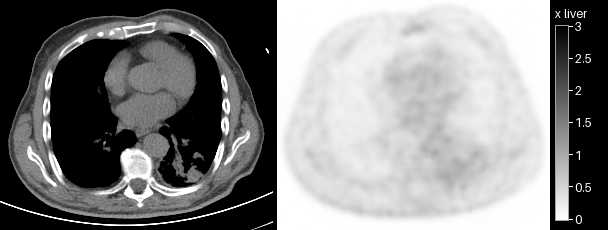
FDG PET/CT, axial slice; left: CT; right: PET, darker meaning more uptake.
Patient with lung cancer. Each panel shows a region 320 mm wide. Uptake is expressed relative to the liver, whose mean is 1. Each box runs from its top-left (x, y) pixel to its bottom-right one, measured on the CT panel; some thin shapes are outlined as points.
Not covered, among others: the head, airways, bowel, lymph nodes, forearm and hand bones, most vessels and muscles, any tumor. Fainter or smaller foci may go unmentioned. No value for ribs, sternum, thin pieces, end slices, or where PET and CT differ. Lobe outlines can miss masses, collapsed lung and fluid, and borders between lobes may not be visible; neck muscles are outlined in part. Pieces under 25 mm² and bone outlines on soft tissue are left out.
Thoracic level.
Left lower lobe, (158, 116) to (217, 187), mean uptake 0.6 times the liver's. Right lower lobe (53, 115) to (135, 187): mean uptake 0.3 times the liver's. Right middle lobe, (51, 39) to (124, 139), mean uptake 0.2 times the liver's. Left upper lobe, (176, 34) to (221, 143), mean uptake 0.2 times the liver's. Myocardium at (162, 58) to (195, 97). Left atrium, (119, 92) to (173, 125), mean uptake 0.7 times the liver's. Right atrium, (103, 54) to (128, 95), mean uptake 0.7 times the liver's. Left ventricle at (161, 76) to (164, 84). Right ventricle (139, 41) to (179, 68): mean uptake 0.6 times the liver's. Aorta (127, 65) to (153, 91) and (143, 133) to (169, 157): mean uptake 0.8 times the liver's. Left deep back muscles (145, 195) to (176, 209): mean uptake 0.5 times the liver's. Right deep back muscles (103, 196) to (134, 209): mean uptake 0.5 times the liver's. Left scapula at (225, 132) to (249, 163). Right scapula: outline (29, 147) (41, 160) (47, 176) (55, 185) (46, 179) (39, 165) (28, 156) (27, 152). The sternum is at (122, 22) to (155, 36). Vertebrae (parts of two levels): (125, 151) to (149, 164) and (125, 162) to (149, 180) and (126, 187) to (131, 192) and (146, 187) to (150, 192) and (125, 193) to (151, 201). Right ribs: (59, 37) to (81, 58) and (45, 73) to (51, 89) and (43, 100) to (49, 115) and (43, 123) to (50, 141) and (49, 155) to (62, 183) and (99, 180) to (125, 193). Left ribs: (190, 31) to (216, 56) and (221, 76) to (226, 91) and (222, 100) to (229, 113) and (221, 119) to (228, 134) and (214, 144) to (223, 170) and (152, 181) to (198, 195).